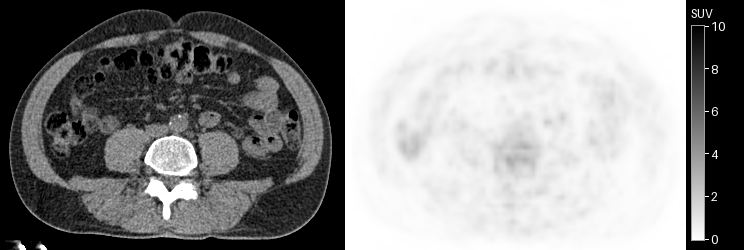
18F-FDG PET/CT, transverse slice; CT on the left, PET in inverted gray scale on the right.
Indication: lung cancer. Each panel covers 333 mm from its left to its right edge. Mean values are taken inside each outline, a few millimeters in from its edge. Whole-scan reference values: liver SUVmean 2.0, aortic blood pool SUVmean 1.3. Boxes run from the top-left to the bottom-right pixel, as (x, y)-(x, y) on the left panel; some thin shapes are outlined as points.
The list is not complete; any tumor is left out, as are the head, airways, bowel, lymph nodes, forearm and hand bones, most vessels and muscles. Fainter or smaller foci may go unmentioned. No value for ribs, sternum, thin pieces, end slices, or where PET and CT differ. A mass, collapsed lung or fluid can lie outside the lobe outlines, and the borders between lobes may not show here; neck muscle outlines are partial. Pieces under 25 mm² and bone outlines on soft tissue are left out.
The slice passes through the abdomen.
Aorta at (171, 116)-(185, 129). Inferior vena cava: (148, 125)-(165, 135). Left deep back muscles, (174, 188)-(248, 232), SUVmean about 0.6. The right deep back muscles are at (88, 188)-(159, 229), SUVmean about 0.6. Left psoas (200, 133)-(236, 174): SUVmean about 0.8. The right psoas is at (105, 127)-(145, 169), SUVmean about 0.8. Vertebra, (144, 137)-(196, 176) and outline (152, 181) (162, 184) (169, 193) (185, 184) (196, 197) (173, 199) (168, 204) (169, 215) (166, 219) (163, 201) (146, 191), SUVmean about 2.0.